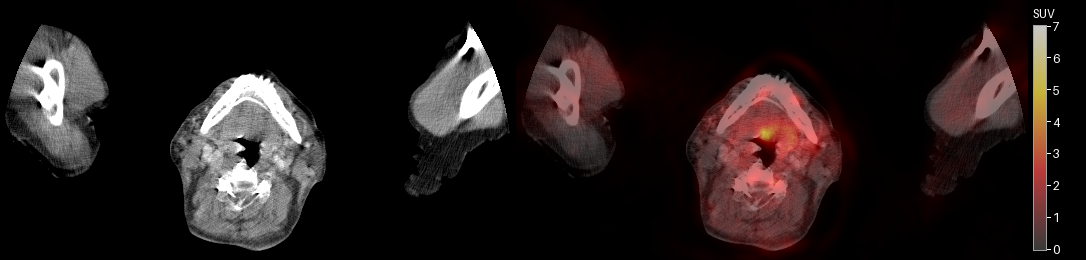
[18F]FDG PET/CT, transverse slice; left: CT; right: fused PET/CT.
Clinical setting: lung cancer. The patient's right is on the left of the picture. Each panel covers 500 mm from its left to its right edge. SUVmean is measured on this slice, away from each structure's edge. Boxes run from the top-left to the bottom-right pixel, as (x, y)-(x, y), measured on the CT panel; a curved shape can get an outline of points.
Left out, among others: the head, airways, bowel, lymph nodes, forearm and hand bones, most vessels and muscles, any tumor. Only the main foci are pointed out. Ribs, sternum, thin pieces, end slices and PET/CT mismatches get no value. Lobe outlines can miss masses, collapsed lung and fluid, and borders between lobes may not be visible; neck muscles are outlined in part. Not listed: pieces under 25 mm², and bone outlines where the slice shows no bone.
Level of the middle cervical spine.
Outlined structures:
Right humerus: (38, 60)-(62, 125); mean SUV 1.0
Cervical vertebrae (parts of two levels): (237, 170)-(256, 181) and (217, 173)-(242, 201) and (249, 176)-(268, 198) and (234, 205)-(243, 210)
Focal uptake at the level of the middle of the neck, near the midline, in front of the spine, at (243, 126)-(260, 141): SUV up to 4.9 here. Focal uptake at the level of the middle of the neck, left of the midline, in front of the spine, at (274, 134)-(277, 140): SUV up to 3.2 here.